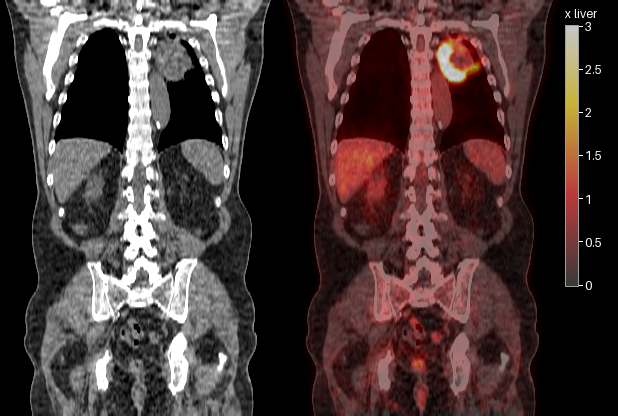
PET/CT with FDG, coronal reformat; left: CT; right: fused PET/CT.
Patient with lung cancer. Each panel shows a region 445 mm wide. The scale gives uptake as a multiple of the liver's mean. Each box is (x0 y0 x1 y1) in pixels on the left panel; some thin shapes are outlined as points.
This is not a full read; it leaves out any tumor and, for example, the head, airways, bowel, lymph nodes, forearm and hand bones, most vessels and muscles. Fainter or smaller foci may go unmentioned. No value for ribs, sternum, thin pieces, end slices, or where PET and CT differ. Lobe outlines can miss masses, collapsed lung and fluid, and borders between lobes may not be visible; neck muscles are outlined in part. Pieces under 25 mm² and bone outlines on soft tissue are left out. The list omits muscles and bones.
The plane lies in the back part of the trunk.
Structures:
Right kidney: (85 178 100 199)
Liver: (52 138 110 202); here 1.1 times the whole liver's mean
Left lower lobe: (158 69 221 149); mean uptake 0.2 times the liver's
Right lower lobe: (55 53 127 152); mean uptake 0.3 times the liver's
Left upper lobe: (169 31 173 33)
Right upper lobe: (79 28 123 62); mean uptake 0.3 times the liver's
Spleen: (181 141 222 184); mean uptake 0.7 times the liver's
Aorta: (151 75 170 127); mean uptake 0.7 times the liver's
An area of increased uptake lies in the chest, left of the midline, next to the left lower lobe, covering (154 38 197 83); peak over 3 x liver, where the scale ends.